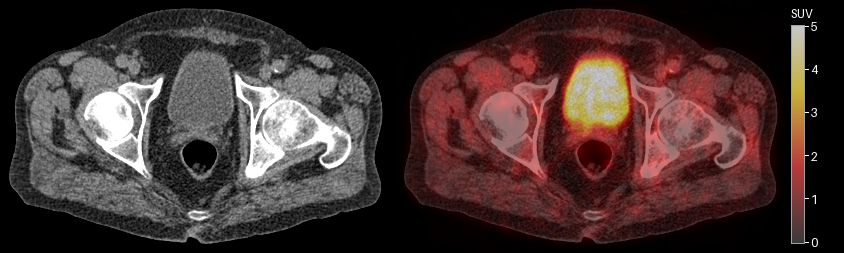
18F-FDG PET/CT, axial view; CT on the left, PET fused with CT on the right.
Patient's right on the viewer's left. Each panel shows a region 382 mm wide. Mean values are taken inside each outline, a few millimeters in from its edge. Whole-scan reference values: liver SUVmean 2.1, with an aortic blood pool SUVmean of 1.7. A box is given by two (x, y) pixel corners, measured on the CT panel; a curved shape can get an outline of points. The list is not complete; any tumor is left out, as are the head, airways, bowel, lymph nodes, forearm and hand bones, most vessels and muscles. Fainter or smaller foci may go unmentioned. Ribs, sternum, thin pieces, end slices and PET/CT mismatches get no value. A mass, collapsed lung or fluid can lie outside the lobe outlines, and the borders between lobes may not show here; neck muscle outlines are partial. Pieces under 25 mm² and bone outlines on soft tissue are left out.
The slice passes through the pelvis.
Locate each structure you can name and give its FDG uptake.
[{"structure": "urinary bladder", "location": "(168, 52)-(233, 126)", "uptake": "peak above SUV 5, the top of the scale"}, {"structure": "left femoral artery", "location": "(273, 60)-(284, 73)"}, {"structure": "right external iliac or femoral artery", "location": "(116, 55)-(127, 67)"}, {"structure": "left femoral vein", "location": "(259, 65)-(272, 79)"}, {"structure": "right external iliac or femoral vein", "location": "(127, 60)-(140, 74)"}, {"structure": "left gluteus maximus", "location": "(224, 165)-(361, 222)", "uptake": "SUVmean 0.7"}, {"structure": "right gluteus maximus", "location": "(34, 156)-(169, 222)", "uptake": "SUVmean 0.7"}, {"structure": "right gluteus medius", "location": "(28, 100)-(64, 153)", "uptake": "SUVmean 1.0"}, {"structure": "right gluteus minimus", "location": "(59, 103)-(86, 148)"}, {"structure": "left iliopsoas", "location": "(284, 69)-(321, 110)", "uptake": "SUVmean 1.2"}, {"structure": "right iliopsoas", "location": "(74, 59)-(118, 84)", "uptake": "SUVmean 1.2"}, {"structure": "left hip bone around the acetabulum", "location": "(235, 74)-(283, 178)", "uptake": "SUVmean 1.1"}, {"structure": "right hip bone around the acetabulum", "location": "outline (161, 77) (160, 91) (147, 105) (141, 134) (141, 158) (147, 171) (144, 176) (132, 165) (108, 153) (98, 140) (117, 135) (127, 121) (127, 108) (113, 92) (124, 83) (152, 85)", "uptake": "SUVmean 1.1"}, {"structure": "coccyx or lowest sacrum", "location": "(188, 211)-(207, 219)"}, {"structure": "left femur", "location": "(262, 98)-(351, 167)", "uptake": "SUVmean 0.8"}, {"structure": "right femur", "location": "(83, 90)-(133, 140)", "uptake": "SUVmean 0.7"}]